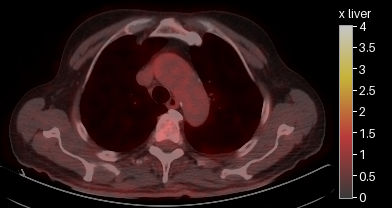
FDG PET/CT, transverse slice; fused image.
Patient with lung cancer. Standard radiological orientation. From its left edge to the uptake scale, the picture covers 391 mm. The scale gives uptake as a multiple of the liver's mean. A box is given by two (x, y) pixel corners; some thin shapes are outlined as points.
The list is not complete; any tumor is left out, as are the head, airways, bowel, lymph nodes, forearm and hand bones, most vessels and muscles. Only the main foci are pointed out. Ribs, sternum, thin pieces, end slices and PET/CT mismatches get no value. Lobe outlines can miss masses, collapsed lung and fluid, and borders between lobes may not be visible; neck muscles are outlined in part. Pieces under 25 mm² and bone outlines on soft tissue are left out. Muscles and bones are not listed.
Chest.
On this slice:
- Left lower lobe: (185, 122)-(245, 154); mean uptake 0.3 times the liver's
- Left upper lobe: (191, 35)-(262, 140); mean uptake 0.2 times the liver's
- Right upper lobe: (81, 36)-(166, 150); mean uptake 0.3 times the liver's
- Aorta: (155, 54)-(208, 125); mean uptake 0.7 times the liver's